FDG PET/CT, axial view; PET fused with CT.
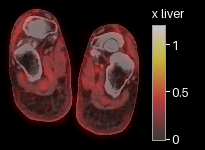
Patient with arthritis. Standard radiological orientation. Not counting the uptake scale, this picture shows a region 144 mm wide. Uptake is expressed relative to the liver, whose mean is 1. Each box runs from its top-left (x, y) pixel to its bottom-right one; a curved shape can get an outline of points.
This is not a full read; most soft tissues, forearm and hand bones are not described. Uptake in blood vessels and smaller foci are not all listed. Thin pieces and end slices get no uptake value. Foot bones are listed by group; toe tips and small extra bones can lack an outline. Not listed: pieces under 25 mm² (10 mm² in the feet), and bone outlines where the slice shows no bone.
Ankle or foot level.
Anatomy and uptake:
Left tarsal bones: (91, 31) to (134, 96); about 0.1 x liver
Right tarsal bones: (15, 16) to (54, 81); about 0.1 x liver